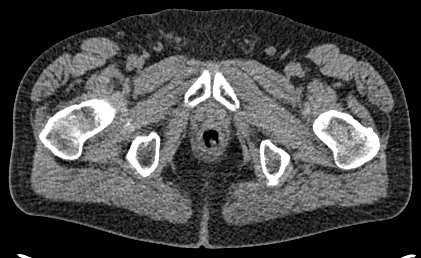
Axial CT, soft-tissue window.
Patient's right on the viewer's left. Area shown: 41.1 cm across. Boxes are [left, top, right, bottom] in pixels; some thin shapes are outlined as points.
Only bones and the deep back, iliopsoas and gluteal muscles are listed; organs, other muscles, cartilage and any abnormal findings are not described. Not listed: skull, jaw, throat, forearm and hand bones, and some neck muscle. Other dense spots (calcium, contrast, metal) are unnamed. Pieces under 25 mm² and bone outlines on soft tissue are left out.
Pelvic level.
Left ischium: [259, 140, 289, 184]. Left pubic bone at [213, 71, 238, 113]. The right ischium is at [127, 133, 158, 176]. Right pubic bone at [184, 71, 209, 107]. The left femur is at [313, 110, 379, 168]. The right femur is at [39, 98, 117, 159]. The left gluteus maximus is at [227, 167, 385, 224]. Right gluteus maximus at [35, 159, 188, 221]. Left iliopsoas: [309, 82, 335, 106]. Right iliopsoas at [88, 67, 121, 92].